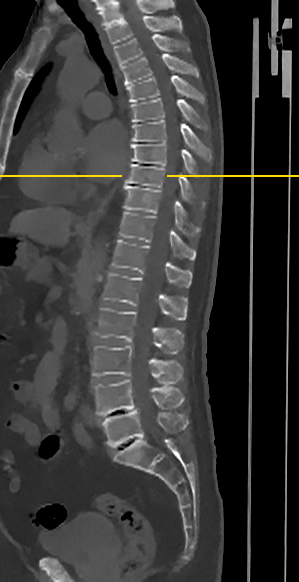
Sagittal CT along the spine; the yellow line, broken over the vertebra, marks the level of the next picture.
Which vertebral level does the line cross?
Level: T9.
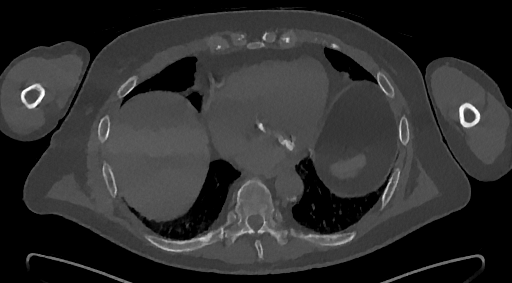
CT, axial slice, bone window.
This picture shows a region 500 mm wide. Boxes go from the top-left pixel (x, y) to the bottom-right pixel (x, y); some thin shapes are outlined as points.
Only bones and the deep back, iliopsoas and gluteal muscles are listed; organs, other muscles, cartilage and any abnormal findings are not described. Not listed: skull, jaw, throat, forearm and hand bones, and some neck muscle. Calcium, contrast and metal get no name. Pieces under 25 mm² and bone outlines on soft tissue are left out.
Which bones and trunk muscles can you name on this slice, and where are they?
Part of T8: (256, 243) to (263, 259). T9 vertebra at (222, 180) to (287, 246). Left 5th rib at (332, 44) to (342, 49). Left 6th rib at (378, 73) to (394, 98). Left 7th rib at (398, 118) to (408, 144). The left 8th rib is at (378, 170) to (399, 211). Left 9th rib at (294, 230) to (353, 245). The right 6th rib is at (117, 76) to (136, 98). Right 7th rib at (98, 116) to (110, 143). Right 8th rib: (103, 164) to (117, 198). The right 9th rib is at (141, 228) to (225, 251) and (229, 213) to (235, 222). Sternum at (248, 41) to (263, 48). Left humerus at (459, 101) to (481, 128). Right humerus at (20, 83) to (45, 108). Left deep back muscles at (263, 238) to (308, 258). Right deep back muscles: (208, 239) to (254, 260).